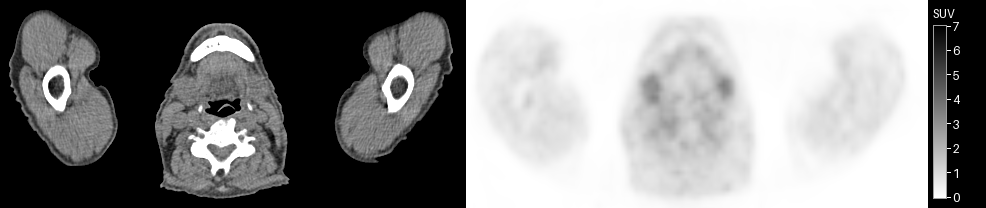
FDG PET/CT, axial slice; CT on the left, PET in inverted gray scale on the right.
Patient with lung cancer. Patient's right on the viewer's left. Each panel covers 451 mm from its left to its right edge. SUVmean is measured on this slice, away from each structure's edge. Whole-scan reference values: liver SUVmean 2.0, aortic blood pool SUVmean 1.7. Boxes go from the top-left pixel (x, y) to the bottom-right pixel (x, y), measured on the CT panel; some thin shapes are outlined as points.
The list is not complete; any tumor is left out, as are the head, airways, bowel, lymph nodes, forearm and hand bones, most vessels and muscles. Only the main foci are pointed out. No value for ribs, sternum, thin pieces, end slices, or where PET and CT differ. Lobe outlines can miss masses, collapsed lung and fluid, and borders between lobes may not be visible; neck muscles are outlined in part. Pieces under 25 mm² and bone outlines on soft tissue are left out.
Level of the middle cervical spine.
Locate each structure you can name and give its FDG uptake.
| Structure | Location | Uptake |
|---|---|---|
| left deep back muscles (part) | (233, 164) to (246, 177) | - |
| left humerus | (383, 64) to (413, 112) | SUVmean 0.8 |
| right humerus | (43, 65) to (70, 111) | SUVmean 0.7 |
| cervical vertebra | (190, 119) to (253, 172) | SUVmean 1.4 |
There is a focus of increased uptake at the level of the middle of the neck, left of the midline, in front of the spine (peak SUV 3.5 in this picture), at (252, 78) to (263, 95). There is a focus of increased uptake at the level of the middle of the neck, right of the midline, in front of the spine (peak SUV 3.3 in this picture), at (178, 76) to (193, 102).